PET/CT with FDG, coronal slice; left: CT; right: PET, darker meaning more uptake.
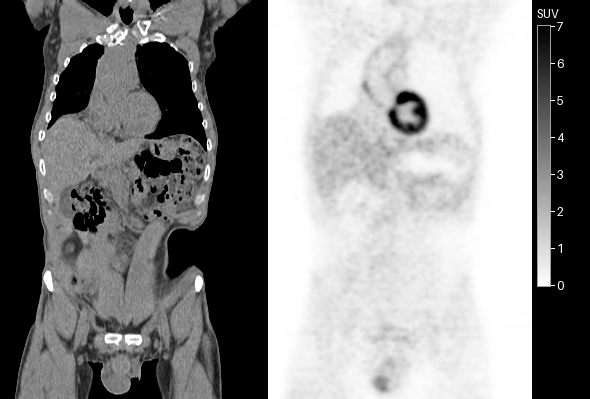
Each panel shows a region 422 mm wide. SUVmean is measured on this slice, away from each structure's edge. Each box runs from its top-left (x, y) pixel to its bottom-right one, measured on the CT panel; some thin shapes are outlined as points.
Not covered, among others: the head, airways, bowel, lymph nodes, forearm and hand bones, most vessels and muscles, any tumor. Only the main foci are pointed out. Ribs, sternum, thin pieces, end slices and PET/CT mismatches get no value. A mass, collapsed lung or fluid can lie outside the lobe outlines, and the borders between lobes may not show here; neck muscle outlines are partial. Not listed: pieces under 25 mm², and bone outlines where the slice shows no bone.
The plane lies in the front part of the trunk.
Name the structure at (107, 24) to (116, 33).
Right clavicle.
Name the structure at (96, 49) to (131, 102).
Aorta, mean SUV 1.0.
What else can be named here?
Liver: (44, 116) to (142, 199); mean SUV 1.8
Right atrium: (86, 84) to (116, 130); mean SUV 1.2
Right iliac bone: (44, 272) to (51, 289); mean SUV 0.8
Sternum: (110, 30) to (126, 44)
Right external iliac or femoral vein: (82, 322) to (88, 338)
Pancreas: (100, 165) to (139, 194); mean SUV 1.6
Left external iliac or femoral artery: (160, 313) to (168, 342); mean SUV 0.9
Left ribs: (155, 34) to (164, 40) and (171, 45) to (176, 50) and (188, 64) to (191, 70) and (191, 82) to (195, 91) and (198, 103) to (201, 110) and (202, 120) to (205, 128) and (206, 140) to (210, 151) and (204, 167) to (208, 179)
Gallbladder: (59, 185) to (72, 209); mean SUV 1.2
Upper lobe of the right lung: (63, 45) to (102, 76); mean SUV 0.3
Upper lobe of the left lung: (135, 43) to (201, 132); mean SUV 0.3
Left external iliac or femoral vein: (157, 328) to (160, 332)
Right ventricle: (114, 107) to (120, 130)
Right ribs: (96, 37) to (99, 42) and (80, 45) to (86, 51) and (65, 58) to (68, 66) and (54, 75) to (58, 83) and (51, 94) to (55, 100) and (46, 112) to (50, 121) and (39, 131) to (43, 139) and (40, 161) to (44, 173) and (44, 189) to (47, 196)
Right external iliac or femoral artery: (75, 311) to (85, 342); mean SUV 0.9
Middle lobe of the right lung: (51, 73) to (94, 117); mean SUV 0.3
Lower lobe of the right lung: (49, 118) to (56, 126)
Left clavicle: (137, 21) to (149, 35); mean SUV 0.5
Left pubic bone near the pubic tubercle: (124, 333) to (140, 344); mean SUV 1.6
Left ventricle: (121, 96) to (156, 128); mean SUV 3.9
Lower lobe of the left lung: outline (179, 124) (201, 124) (205, 149) (198, 139) (180, 132) (178, 134) (169, 134) (162, 138) (146, 138) (148, 135) (162, 133); mean SUV 0.4
Stomach with its contents: (149, 140) to (175, 158); mean SUV 1.5
Right iliopsoas muscle: (51, 290) to (76, 336); mean SUV 0.8
Pulmonary artery: (120, 64) to (137, 87); mean SUV 1.2
Heart muscle: outline (136, 90) (149, 92) (156, 97) (160, 107) (160, 121) (149, 134) (129, 134) (124, 130) (121, 123) (120, 107) (125, 112) (128, 125) (134, 129) (148, 129) (157, 117) (155, 105) (150, 98) (147, 96) (131, 98) (129, 96) (130, 92) (135, 92); mean SUV 5.8
Right pubic bone near the pubic tubercle: (104, 333) to (120, 344); mean SUV 1.5
Left iliopsoas muscle: (171, 292) to (195, 338); mean SUV 0.7
Left iliac bone: (195, 275) to (201, 289)
IVC: (99, 135) to (113, 143)